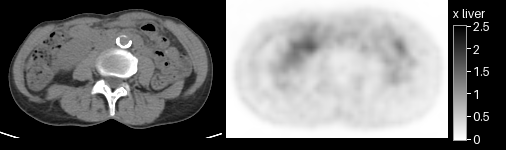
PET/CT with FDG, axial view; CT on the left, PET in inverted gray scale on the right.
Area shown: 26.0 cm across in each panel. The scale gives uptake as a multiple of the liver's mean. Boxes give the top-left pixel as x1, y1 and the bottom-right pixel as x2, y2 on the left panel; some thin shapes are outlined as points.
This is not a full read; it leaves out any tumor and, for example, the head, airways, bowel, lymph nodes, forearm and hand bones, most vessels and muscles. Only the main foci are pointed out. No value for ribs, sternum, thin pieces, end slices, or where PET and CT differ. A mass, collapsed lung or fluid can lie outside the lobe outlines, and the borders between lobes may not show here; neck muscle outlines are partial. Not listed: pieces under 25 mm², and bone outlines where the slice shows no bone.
Abdominal level.
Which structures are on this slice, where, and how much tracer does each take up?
| Structure | Location | Uptake |
|---|---|---|
| right kidney | x1=60 y1=49 x2=76 y2=67 | - |
| aorta | x1=117 y1=35 x2=131 y2=47 | - |
| left deep back muscles | x1=118 y1=94 x2=160 y2=122 | mean uptake 0.3 times the liver's |
| right deep back muscles | x1=62 y1=91 x2=106 y2=120 | mean uptake 0.3 times the liver's |
| left psoas | x1=139 y1=56 x2=152 y2=84 | mean uptake 0.3 times the liver's |
| right psoas | x1=73 y1=52 x2=94 y2=79 | mean uptake 0.4 times the liver's |
| vertebrae (parts of two levels) | x1=117 y1=52 x2=136 y2=76 and x1=91 y1=80 x2=103 y2=93 and outline 102,85 105,85 112,93 120,88 125,90 126,93 115,100 112,115 110,114 106,96 97,91 | - |